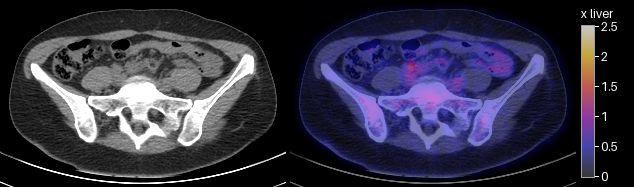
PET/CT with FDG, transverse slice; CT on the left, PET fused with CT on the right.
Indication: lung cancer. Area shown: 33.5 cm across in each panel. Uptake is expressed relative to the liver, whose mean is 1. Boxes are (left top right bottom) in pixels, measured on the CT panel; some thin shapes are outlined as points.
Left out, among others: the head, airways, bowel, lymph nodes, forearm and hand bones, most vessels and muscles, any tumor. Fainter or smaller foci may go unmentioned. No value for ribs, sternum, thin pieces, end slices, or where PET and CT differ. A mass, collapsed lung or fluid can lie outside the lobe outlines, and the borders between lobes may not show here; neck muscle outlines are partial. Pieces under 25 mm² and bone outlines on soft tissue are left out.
Pelvic level.
| Structure | Location | Uptake |
|---|---|---|
| right iliac artery | (112 64 121 73) | - |
| left iliac vein | (156 80 170 92) | - |
| right iliac vein | (113 73 124 84) | - |
| left paraspinal muscles | (144 137 172 152) | about 0.3 x liver |
| right paraspinal muscles | (101 128 133 150) | about 0.3 x liver |
| left gluteus maximus | (204 126 221 139) | - |
| left gluteus medius | outline 245,76 249,78 246,87 222,120 217,125 206,126 206,118 217,101 | about 0.2 x liver |
| right gluteus medius | outline 41,83 51,88 64,100 72,113 72,120 64,116 54,101 42,89 | - |
| left psoas muscle | (169 68 199 90) | about 0.3 x liver |
| left iliacus muscle | outline 228,75 224,83 211,94 203,98 196,96 217,80 | - |
| right psoas muscle | (82 67 112 90) | about 0.3 x liver |
| right iliacus muscle | (59 83 80 94) | - |
| left iliac bone | outline 245,55 253,60 252,72 233,83 211,105 202,120 199,137 188,145 181,143 178,138 184,119 194,102 210,97 224,85 | about 0.6 x liver |
| right iliac bone | outline 33,63 62,89 84,98 95,124 96,135 92,141 86,141 79,135 69,105 55,90 33,74 | about 0.7 x liver |
| sacrum | (88 83 191 148) | about 0.7 x liver |